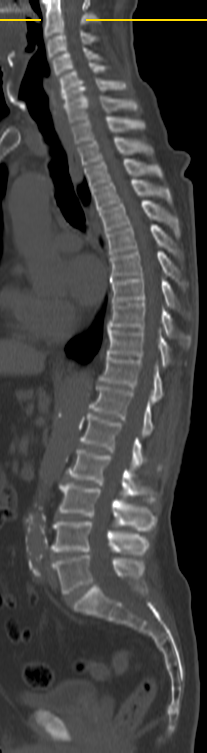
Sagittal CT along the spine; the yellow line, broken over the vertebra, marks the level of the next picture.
The line runs through the body of C2.
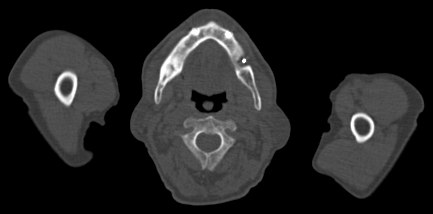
Transverse CT slice, bone window.
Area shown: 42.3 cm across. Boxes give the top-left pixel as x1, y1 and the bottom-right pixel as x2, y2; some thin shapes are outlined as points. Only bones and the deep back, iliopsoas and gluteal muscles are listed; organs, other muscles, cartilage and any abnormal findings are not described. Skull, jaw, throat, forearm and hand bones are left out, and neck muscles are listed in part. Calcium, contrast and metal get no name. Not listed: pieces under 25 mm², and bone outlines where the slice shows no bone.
[{"structure": "C2 vertebra", "location": "x1=182 y1=116 x2=236 y2=170"}, {"structure": "left humerus", "location": "x1=350 y1=112 x2=374 y2=143"}, {"structure": "right humerus", "location": "x1=54 y1=70 x2=77 y2=106"}]